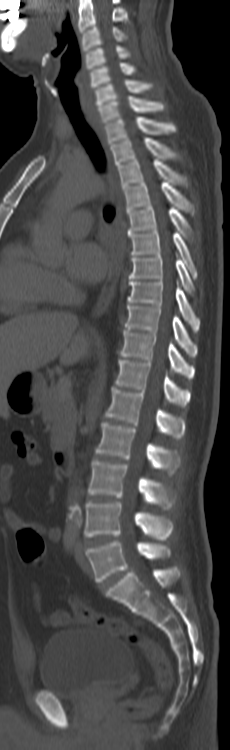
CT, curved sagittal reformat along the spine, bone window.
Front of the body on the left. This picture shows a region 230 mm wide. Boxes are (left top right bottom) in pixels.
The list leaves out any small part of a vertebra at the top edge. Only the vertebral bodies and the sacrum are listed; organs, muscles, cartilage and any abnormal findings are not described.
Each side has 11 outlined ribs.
Levels are numbered from the top of the neck down, with 7 cervical, then 12 thoracic (whether or not they carry ribs), then lumbar. Counted this way, this spine has four lumbar vertebrae, the last being L4. Such a spine can be numbered in other ways too.
C2: (78 0 95 32) (only partly shown). C3: (82 30 99 47). The C4 vertebra is at (87 50 103 65). C5 at (91 69 107 84). C6: (97 87 112 101). C7: (100 102 117 119). T1: (106 122 125 140). T2 at (112 142 132 162). T3 at (120 162 141 184). T4: (124 186 148 207). The T5 vertebra is at (130 208 155 230). T6: (132 234 159 251). T7 at (132 256 162 278). T8 at (130 282 162 304). T9 at (127 306 159 330). T10 at (123 333 155 359). T11: (117 362 148 389). T12: (107 391 142 421). L1 at (98 426 133 455). The L2 vertebra is at (89 462 125 494). L3: (85 504 120 536). The L4 vertebra is at (87 541 125 578). Sacrum and coccyx: (106 570 203 737).